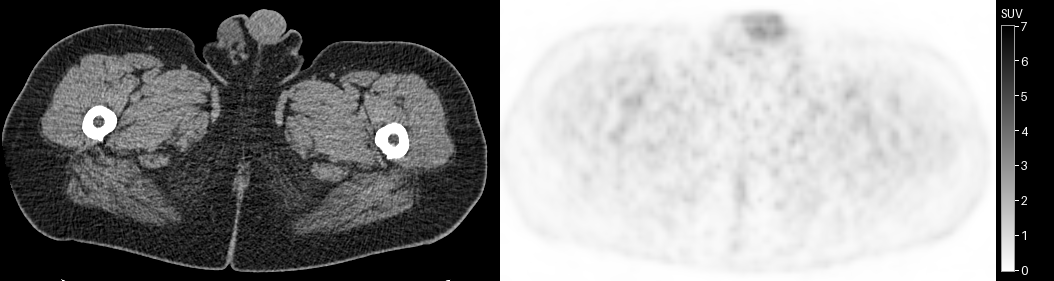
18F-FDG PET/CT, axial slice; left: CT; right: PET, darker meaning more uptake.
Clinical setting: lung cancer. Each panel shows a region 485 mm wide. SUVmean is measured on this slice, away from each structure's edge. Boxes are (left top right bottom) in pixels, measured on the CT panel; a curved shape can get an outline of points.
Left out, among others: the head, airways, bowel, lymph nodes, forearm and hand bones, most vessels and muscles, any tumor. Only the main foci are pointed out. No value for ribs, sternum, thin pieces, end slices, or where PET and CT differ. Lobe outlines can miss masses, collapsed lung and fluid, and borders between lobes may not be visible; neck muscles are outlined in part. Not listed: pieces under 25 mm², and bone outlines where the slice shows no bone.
Upper thighs.
Structures:
Left gluteus maximus: (309 173 405 229); SUVmean 0.6
Right gluteus maximus: (75 158 160 217); SUVmean 0.6
Left femur: (375 122 408 158); SUVmean 1.0
Right femur: (82 105 116 140); SUVmean 0.8